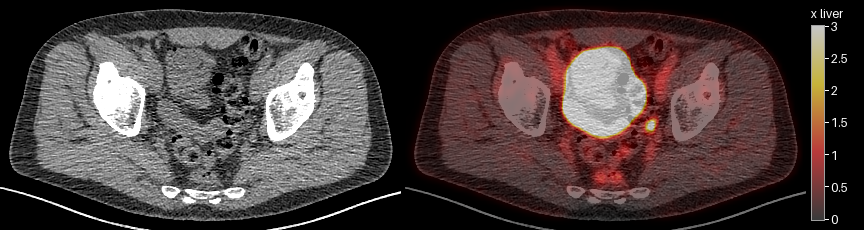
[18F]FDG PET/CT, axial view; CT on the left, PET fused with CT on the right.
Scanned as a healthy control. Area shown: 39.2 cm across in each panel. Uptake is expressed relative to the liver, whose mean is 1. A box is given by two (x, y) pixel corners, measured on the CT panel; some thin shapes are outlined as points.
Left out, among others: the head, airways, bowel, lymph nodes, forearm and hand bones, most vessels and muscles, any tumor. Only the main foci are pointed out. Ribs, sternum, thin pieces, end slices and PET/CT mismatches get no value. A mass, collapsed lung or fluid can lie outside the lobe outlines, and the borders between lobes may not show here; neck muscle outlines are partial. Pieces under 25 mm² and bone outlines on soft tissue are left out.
The slice passes through the pelvis.
Urinary bladder, (168, 65)-(208, 93), peak above 3 times the liver's mean, the top of the scale. Left external iliac artery at (260, 54)-(272, 70). Right external iliac or femoral artery at (140, 47)-(151, 61). Left external iliac vein, (250, 67)-(263, 101), mean uptake 1.0 times the liver's. The right external iliac vein is at (147, 59)-(162, 90). Left gluteus maximus (247, 139)-(366, 203): mean uptake 0.2 times the liver's. The right gluteus maximus is at outline (39, 124) (66, 141) (105, 148) (122, 157) (151, 177) (162, 198) (149, 203) (102, 181) (46, 166) (38, 153), mean uptake 0.2 times the liver's. The left gluteus medius is at (295, 60)-(365, 152), mean uptake 0.2 times the liver's. The right gluteus medius is at (39, 57)-(83, 138), mean uptake 0.3 times the liver's. The left gluteus minimus is at outline (324, 62) (329, 62) (332, 67) (329, 76) (331, 110) (316, 132) (301, 136) (301, 130) (320, 101) (323, 89) (321, 65), mean uptake 0.2 times the liver's. Right gluteus minimus outline (78, 57) (85, 67) (83, 84) (86, 93) (109, 129) (90, 124) (73, 98) (69, 76): mean uptake 0.3 times the liver's. Left iliopsoas, (264, 42)-(317, 89), mean uptake 0.3 times the liver's. The right iliopsoas is at (92, 39)-(146, 81), mean uptake 0.3 times the liver's. Left ilium and acetabulum, (266, 62)-(314, 140), mean uptake 0.3 times the liver's. Right ilium and acetabulum (93, 62)-(145, 135): mean uptake 0.3 times the liver's. The sacrum is at (183, 187)-(245, 203) and (161, 187)-(180, 196), mean uptake 0.2 times the liver's.
Increased uptake in or close to the urinary bladder lies at (157, 47)-(241, 137); peak above 3 times the liver's mean, the top of the scale. The bladder's uptake reaches beyond its CT outline.